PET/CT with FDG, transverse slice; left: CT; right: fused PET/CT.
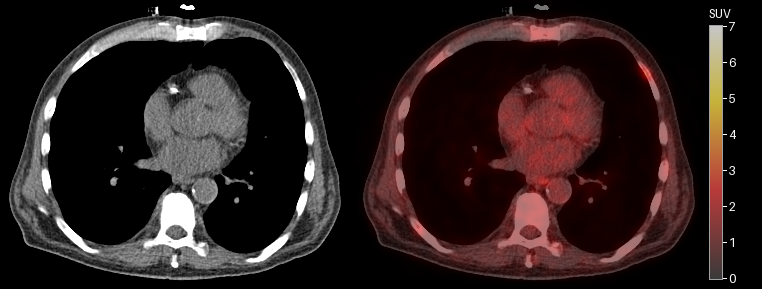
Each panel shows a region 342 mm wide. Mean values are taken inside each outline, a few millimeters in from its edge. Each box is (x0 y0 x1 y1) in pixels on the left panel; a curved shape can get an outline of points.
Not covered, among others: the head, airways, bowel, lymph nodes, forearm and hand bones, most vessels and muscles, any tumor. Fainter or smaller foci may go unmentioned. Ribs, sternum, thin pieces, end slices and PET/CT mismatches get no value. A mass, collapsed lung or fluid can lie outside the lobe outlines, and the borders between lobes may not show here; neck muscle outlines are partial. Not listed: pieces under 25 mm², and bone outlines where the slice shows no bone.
The slice passes through the chest.
Left lower lobe, (204 154 306 251), SUVmean 0.4. The right lower lobe is at (48 124 170 243), SUVmean 0.4. Right middle lobe (50 41 189 133): SUVmean 0.3. Left upper lobe, (193 38 306 165), SUVmean 0.3. Right upper lobe: (181 41 201 60). Myocardium, (208 97 250 145), SUVmean 1.4. Left atrium, (159 137 221 176), SUVmean 1.6. Right atrium, (139 89 172 142), SUVmean 1.4. The left ventricle is at (205 114 212 129). Right ventricle, (187 72 232 106), SUVmean 1.5. Aorta (171 106 197 133) and (191 178 217 203): SUVmean 1.5. Left deep back muscles (179 249 223 266): SUVmean 0.9. Right deep back muscles, (127 246 170 263), SUVmean 0.9. Sternum at (174 25 206 39). Vertebrae (parts of two levels), (144 194 207 256) and (171 255 177 266), SUVmean 1.6. The right ribs are at (71 52 98 71) and (45 98 55 119) and (42 135 49 154) and (42 170 50 194) and (58 220 98 253). Left ribs at (285 63 304 99) and (305 123 312 143) and (305 161 314 182) and (296 194 306 217) and (247 237 286 262).